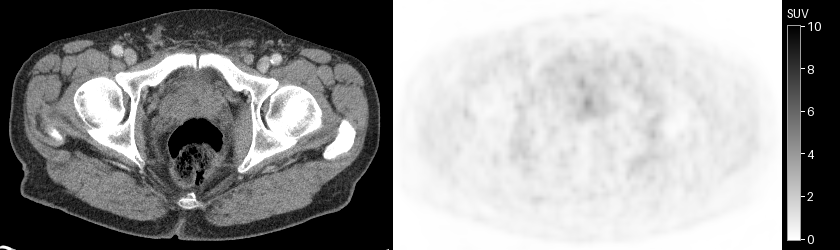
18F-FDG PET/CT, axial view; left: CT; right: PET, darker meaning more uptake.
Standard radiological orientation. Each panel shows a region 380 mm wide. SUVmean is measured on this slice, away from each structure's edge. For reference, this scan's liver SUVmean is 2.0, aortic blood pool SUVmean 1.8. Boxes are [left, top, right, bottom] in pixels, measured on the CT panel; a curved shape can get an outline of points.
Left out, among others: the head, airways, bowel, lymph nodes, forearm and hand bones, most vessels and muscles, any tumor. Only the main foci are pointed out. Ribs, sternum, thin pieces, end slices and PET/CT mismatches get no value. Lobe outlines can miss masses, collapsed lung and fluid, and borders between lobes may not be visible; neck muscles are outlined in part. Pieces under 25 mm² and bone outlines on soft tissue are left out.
Pelvis.
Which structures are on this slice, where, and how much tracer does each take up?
Urinary bladder [168, 71, 210, 88]: peak SUV 3.3 in this picture. The left femoral artery is at [270, 54, 282, 64]. Right femoral artery at [112, 45, 122, 55]. Left femoral vein: [257, 57, 269, 71]. Right femoral vein at [123, 49, 136, 64]. The left gluteus maximus is at [212, 162, 339, 224], SUVmean about 0.7. Right gluteus maximus [40, 146, 160, 219]: SUVmean about 0.7. The right gluteus medius is at [26, 88, 51, 139], SUVmean about 0.7. The right gluteus minimus is at [44, 111, 56, 128]. The left iliopsoas is at [278, 59, 317, 82], SUVmean about 0.8. The right iliopsoas is at [77, 49, 111, 70], SUVmean about 0.8. Left hip bone outline 201,54 228,57 249,76 276,80 276,93 270,93 260,105 260,119 264,125 268,126 268,123 294,137 294,144 266,156 245,171 238,170 252,144 250,97 245,91 232,87 214,68 200,67: SUVmean about 1.4. Right hip bone, outline 175,52 193,54 194,64 175,68 159,84 147,85 140,92 134,117 134,144 142,159 138,165 120,151 101,144 89,132 92,128 116,122 124,109 124,116 129,111 129,94 113,82 117,82 117,74 153,68, SUVmean about 1.2. Coccyx or lowest sacrum: [178, 194, 197, 208]. Left femur, [266, 85, 323, 138] and [324, 120, 355, 159], SUVmean about 0.7. Right femur [74, 77, 124, 129] and [49, 128, 61, 140]: SUVmean about 0.5.